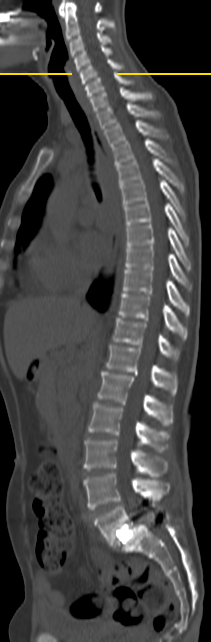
The yellow line on this side view shows where the following axial slice lies.
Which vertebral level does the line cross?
Level: C5.
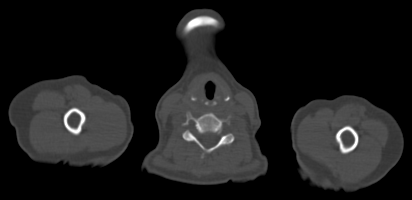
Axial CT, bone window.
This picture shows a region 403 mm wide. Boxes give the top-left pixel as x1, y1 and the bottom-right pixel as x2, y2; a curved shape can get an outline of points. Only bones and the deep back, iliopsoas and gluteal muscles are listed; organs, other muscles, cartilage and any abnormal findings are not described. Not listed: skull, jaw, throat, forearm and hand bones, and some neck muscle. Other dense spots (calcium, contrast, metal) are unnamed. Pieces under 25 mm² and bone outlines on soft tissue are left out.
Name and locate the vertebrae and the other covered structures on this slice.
Structures:
C5 vertebra: x1=184 y1=112 x2=230 y2=132 and x1=182 y1=132 x2=192 y2=140
Part of C6: x1=207 y1=133 x2=233 y2=151 and x1=185 y1=130 x2=203 y2=148
Left humerus: x1=335 y1=125 x2=358 y2=154
Right humerus: x1=64 y1=107 x2=85 y2=135
Left deep back muscles (part): x1=216 y1=152 x2=230 y2=165
Right deep back muscles (part): x1=181 y1=152 x2=193 y2=162